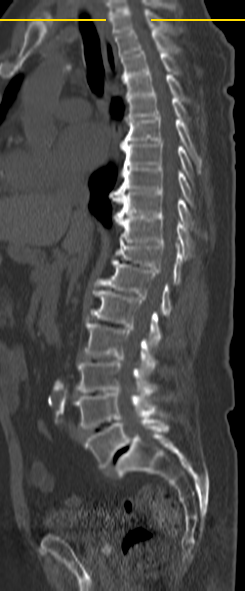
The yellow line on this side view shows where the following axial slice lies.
Level: T1.
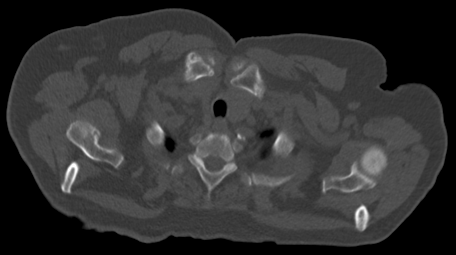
Transverse CT slice, bone window.
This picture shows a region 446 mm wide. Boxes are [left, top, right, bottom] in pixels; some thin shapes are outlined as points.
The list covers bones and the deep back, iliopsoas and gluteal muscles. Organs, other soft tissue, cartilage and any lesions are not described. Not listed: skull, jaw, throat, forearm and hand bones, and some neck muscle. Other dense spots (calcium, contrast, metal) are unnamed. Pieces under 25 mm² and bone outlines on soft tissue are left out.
| Structure | Location |
|---|---|
| T1 vertebra | [188, 134, 236, 190] |
| part of T2 | [241, 173, 250, 184] and [172, 165, 182, 173] |
| left 1st rib | [272, 133, 293, 155] |
| left 2nd rib | [251, 173, 288, 186] |
| right 1st rib | [147, 122, 163, 145] |
| sternum | [232, 61, 246, 72] and [205, 54, 216, 65] |
| left clavicle | [231, 64, 266, 97] |
| right clavicle | [182, 52, 213, 81] |
| left humerus | [355, 145, 387, 179] |
| left scapula | [323, 161, 377, 194] and [354, 204, 370, 230] |
| right scapula | [66, 117, 123, 166] and [61, 161, 80, 192] |
| left deep back muscles | [217, 179, 248, 207] |
| right deep back muscles | [172, 171, 202, 201] |